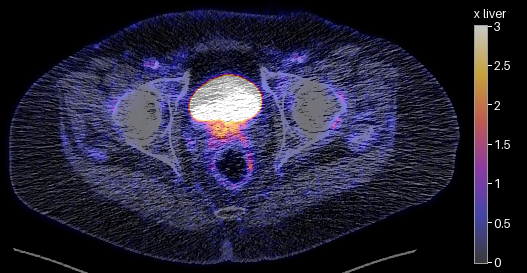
PET/CT with FDG, axial slice; fused image.
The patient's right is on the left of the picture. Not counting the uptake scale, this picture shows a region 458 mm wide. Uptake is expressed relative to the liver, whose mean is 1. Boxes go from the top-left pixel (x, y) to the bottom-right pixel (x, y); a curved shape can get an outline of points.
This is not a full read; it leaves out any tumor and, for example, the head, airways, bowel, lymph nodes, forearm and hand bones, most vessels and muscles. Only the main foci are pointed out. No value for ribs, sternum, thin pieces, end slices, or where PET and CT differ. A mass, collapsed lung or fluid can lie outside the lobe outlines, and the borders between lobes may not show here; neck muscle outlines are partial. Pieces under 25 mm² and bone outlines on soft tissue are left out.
Pelvis.
Urinary bladder (213, 80) to (254, 134): peak over 3 x liver, where the scale ends. Left femoral artery at (292, 54) to (307, 62). The right femoral artery is at (145, 59) to (158, 68). Left femoral vein at (281, 59) to (292, 68). Right femoral vein: (159, 63) to (170, 73). The left gluteus maximus is at outline (378, 146) (386, 146) (388, 156) (381, 169) (366, 181) (339, 190) (280, 221) (259, 224) (253, 219) (253, 211) (265, 194) (290, 177) (366, 153), mean uptake 0.2 times the liver's. Right gluteus maximus (73, 159) to (206, 230): mean uptake 0.2 times the liver's. Right gluteus medius (65, 99) to (96, 155): mean uptake 0.3 times the liver's. Right gluteus minimus at (90, 116) to (116, 144). The left iliopsoas is at (313, 59) to (343, 82), mean uptake 0.2 times the liver's. Right iliopsoas (113, 66) to (138, 79): mean uptake 0.2 times the liver's. Left hip bone around the acetabulum, outline (261, 68) (306, 79) (298, 92) (286, 99) (286, 112) (291, 119) (305, 126) (324, 128) (326, 132) (324, 137) (289, 157) (279, 167) (276, 157) (282, 142) (281, 117) (274, 99) (262, 86), mean uptake 0.3 times the liver's. Right hip bone around the acetabulum, (127, 73) to (188, 168), mean uptake 0.3 times the liver's. Coccyx or lowest sacrum at (217, 207) to (238, 218). Left femur (292, 82) to (346, 131) and (351, 126) to (373, 144): mean uptake 0.1 times the liver's. Right femur (111, 89) to (161, 138): mean uptake 0.1 times the liver's.
Increased uptake in or close to the urinary bladder lies at (189, 75) to (261, 136); peak over 3 x liver, where the scale ends. The bladder's area of uptake on PET is larger than its outline on the CT.